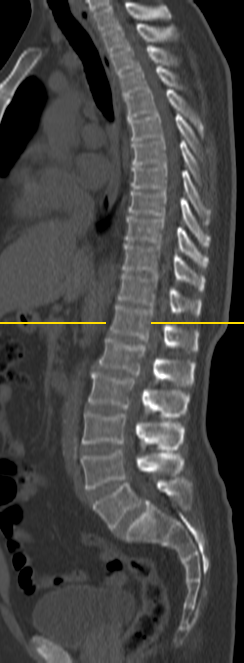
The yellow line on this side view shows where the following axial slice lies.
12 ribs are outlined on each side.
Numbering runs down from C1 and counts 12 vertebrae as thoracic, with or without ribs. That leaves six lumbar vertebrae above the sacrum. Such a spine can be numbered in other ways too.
The line runs through the body of L1.
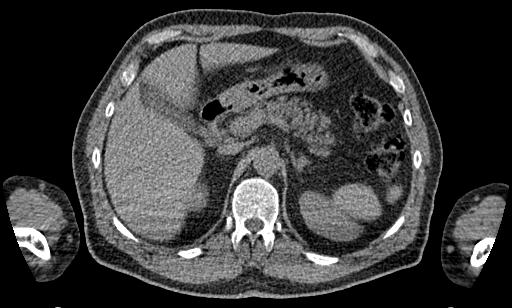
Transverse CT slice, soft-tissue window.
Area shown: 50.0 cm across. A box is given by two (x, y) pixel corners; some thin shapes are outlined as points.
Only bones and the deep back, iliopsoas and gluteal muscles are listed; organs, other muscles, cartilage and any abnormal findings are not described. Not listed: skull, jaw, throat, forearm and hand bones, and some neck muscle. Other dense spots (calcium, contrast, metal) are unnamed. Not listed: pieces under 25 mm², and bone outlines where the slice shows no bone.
The L1 vertebra is at (232, 178)-(277, 250). Left rib 8: (392, 80)-(404, 90). Left rib 9: (405, 109)-(411, 124). Left rib 10 at (414, 151)-(420, 167). Left rib 11 at (385, 217)-(404, 238). The left rib 12 is at (307, 254)-(337, 264). The right rib 8 is at (123, 72)-(133, 82). The right rib 9 is at (106, 102)-(113, 114). Right rib 10: (94, 148)-(99, 165). Right rib 11: (114, 217)-(136, 239). The right rib 12 is at (178, 248)-(200, 257). The left humerus is at (471, 238)-(494, 266). Right humerus at (14, 227)-(49, 259). The left paraspinal muscles are at (258, 243)-(322, 279). Right paraspinal muscles at (158, 240)-(247, 279).